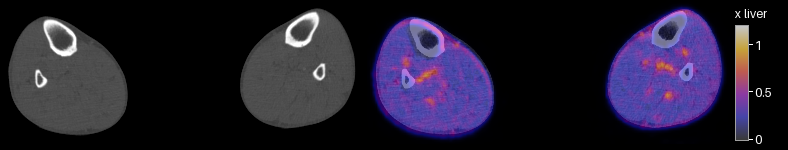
18F-FDG PET/CT, transverse slice (bone window); CT on the left, PET fused with CT on the right.
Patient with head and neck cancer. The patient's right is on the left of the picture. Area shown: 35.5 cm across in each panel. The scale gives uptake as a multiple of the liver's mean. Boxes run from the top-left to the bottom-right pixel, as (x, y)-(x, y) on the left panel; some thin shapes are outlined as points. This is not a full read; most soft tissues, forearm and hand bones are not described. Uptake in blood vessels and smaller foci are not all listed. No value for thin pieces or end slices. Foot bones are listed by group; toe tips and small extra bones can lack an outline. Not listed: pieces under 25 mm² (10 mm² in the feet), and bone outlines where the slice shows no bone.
The slice passes through the lower legs.
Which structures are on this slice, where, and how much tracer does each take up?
Left fibula: (312, 63)-(325, 81). Right fibula at (34, 69)-(47, 88). Left tibia (284, 11)-(319, 48): mean uptake 0.1 times the liver's. Right tibia (42, 18)-(77, 57): mean uptake 0.1 times the liver's.